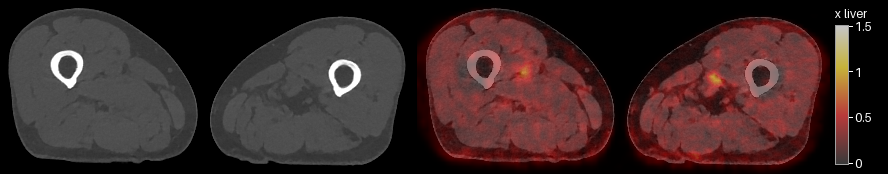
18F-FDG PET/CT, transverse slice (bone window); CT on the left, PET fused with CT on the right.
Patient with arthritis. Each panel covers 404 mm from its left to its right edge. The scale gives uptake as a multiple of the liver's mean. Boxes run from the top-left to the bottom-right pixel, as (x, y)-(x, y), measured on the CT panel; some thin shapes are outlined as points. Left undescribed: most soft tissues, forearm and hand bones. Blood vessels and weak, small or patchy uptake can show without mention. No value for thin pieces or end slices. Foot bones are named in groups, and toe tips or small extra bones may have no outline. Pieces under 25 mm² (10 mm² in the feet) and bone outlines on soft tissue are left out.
The slice passes through the thighs.
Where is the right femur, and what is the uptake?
At (50, 49)-(83, 87); mean uptake 0.2 times the liver's.
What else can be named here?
Left femur: (328, 58)-(362, 95); mean uptake 0.1 times the liver's